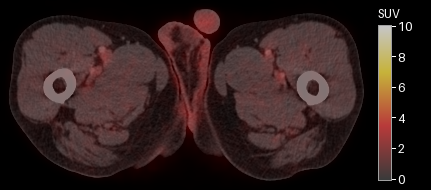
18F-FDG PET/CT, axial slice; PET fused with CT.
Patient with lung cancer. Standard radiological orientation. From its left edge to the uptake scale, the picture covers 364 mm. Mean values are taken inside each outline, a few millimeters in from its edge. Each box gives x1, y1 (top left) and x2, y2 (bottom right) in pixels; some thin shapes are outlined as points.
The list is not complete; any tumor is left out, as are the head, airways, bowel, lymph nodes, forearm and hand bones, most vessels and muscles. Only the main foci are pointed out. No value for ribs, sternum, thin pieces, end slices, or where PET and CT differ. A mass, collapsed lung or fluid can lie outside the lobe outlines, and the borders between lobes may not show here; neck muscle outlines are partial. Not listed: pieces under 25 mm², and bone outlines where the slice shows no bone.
Upper thighs.
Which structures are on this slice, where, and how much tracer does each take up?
Left gluteus maximus, x1=281 y1=133 x2=315 y2=160, SUVmean about 0.7. Right gluteus maximus x1=60 y1=130 x2=110 y2=162: SUVmean about 0.7. The left femur is at x1=297 y1=71 x2=328 y2=104, SUVmean about 0.6. The right femur is at x1=43 y1=68 x2=75 y2=103, SUVmean about 0.7.